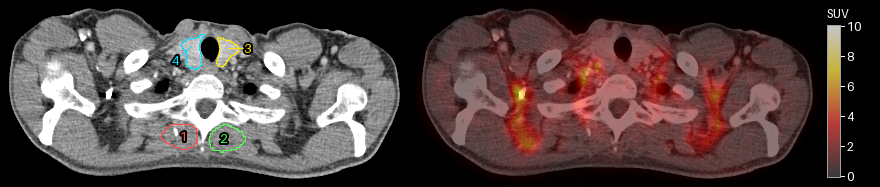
FDG PET/CT, axial view; left: CT; right: fused PET/CT.
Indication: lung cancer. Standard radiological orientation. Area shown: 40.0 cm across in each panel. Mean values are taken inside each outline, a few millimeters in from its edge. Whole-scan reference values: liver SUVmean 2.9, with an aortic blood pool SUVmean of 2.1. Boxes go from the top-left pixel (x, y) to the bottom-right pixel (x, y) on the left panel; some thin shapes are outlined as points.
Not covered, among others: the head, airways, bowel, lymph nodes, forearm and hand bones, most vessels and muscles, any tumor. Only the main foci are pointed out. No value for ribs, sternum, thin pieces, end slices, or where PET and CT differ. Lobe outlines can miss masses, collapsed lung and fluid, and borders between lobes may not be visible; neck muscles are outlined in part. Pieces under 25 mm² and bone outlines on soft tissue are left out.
The slice passes through the thoracic inlet.
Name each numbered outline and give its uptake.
1: right deep back muscles, SUVmean 1.4
2: left deep back muscles, SUVmean 1.1
3: left thyroid lobe, SUVmean 1.6, below the liver
4: right thyroid lobe, SUVmean 1.6, below the liver
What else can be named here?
Left clavicle: (264, 52) to (284, 77); SUVmean 0.9
Right clavicle: (124, 49) to (148, 74); SUVmean 0.8
Right humerus: (44, 59) to (67, 75)
Left scapula: (317, 83) to (367, 155); SUVmean 0.9
Right scapula: (39, 73) to (94, 144); SUVmean 0.8
Vertebrae (parts of two levels): (187, 74) to (223, 98) and outline (190, 97) (194, 99) (194, 109) (201, 119) (206, 119) (222, 102) (245, 121) (240, 124) (220, 121) (208, 130) (203, 140) (200, 128) (191, 120) (167, 116) (170, 111) (182, 110); SUVmean 1.8
Right ribs: (132, 81) to (151, 92) and outline (184, 90) (185, 98) (166, 110) (158, 109) (146, 116) (135, 116) (126, 109) (129, 104) (160, 104) (179, 96)
Left ribs: (260, 85) to (279, 98) and (228, 101) to (283, 123)
An area of increased uptake lies in the lower neck or upper chest, right of the midline, covering (97, 83) to (124, 150); peak SUV 7.8 in this picture. There is a focus of increased uptake in the lower neck or upper chest, right of the midline, next to the right thyroid lobe (peak SUV 6.0 in this picture), at (165, 60) to (188, 87). Focal uptake in the lower neck or upper chest, left of the midline, at (295, 83) to (309, 132): peak SUV 5.4 in this picture.